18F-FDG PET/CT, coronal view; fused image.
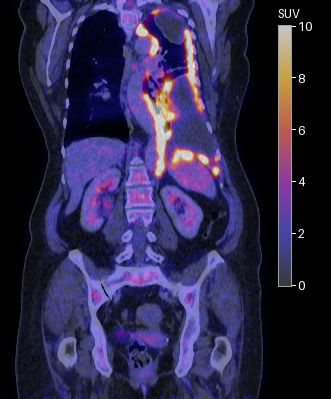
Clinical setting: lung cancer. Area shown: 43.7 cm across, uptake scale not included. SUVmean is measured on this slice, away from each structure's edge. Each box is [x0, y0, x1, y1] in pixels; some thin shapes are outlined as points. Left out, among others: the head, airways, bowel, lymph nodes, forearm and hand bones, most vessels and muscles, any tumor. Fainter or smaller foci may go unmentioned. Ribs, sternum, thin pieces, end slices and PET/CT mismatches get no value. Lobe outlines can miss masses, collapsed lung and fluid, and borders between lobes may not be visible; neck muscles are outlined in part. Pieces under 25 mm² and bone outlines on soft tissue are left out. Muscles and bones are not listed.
The plane lies in the back part of the trunk.
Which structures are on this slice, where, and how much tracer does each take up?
[{"structure": "right adrenal gland", "location": "[114, 154, 123, 168]"}, {"structure": "left kidney", "location": "[160, 185, 203, 239]", "uptake": "SUVmean about 2.8"}, {"structure": "right kidney", "location": "[79, 169, 120, 231]", "uptake": "SUVmean about 2.7"}, {"structure": "liver", "location": "[65, 137, 125, 214]", "uptake": "SUVmean about 2.1"}, {"structure": "right lower lobe", "location": "[65, 64, 127, 145]", "uptake": "SUVmean about 0.7"}, {"structure": "left upper lobe", "location": "outline 151,21 169,43 174,43 175,45 180,45 181,43 182,66 177,65 172,68 169,66 167,68 162,65 161,60 163,62 166,61 163,56 168,51 165,48 160,53 162,47 158,36 153,29 152,31 150,27 147,27 and [174, 69, 182, 74]"}, {"structure": "right upper lobe", "location": "[68, 11, 123, 81]", "uptake": "SUVmean about 0.6"}, {"structure": "spleen", "location": "[166, 155, 215, 198]", "uptake": "SUVmean about 3.1 away from the focus"}, {"structure": "aorta", "location": "outline 136,71 140,75 142,98 151,116 153,138 158,146 159,158 154,169 148,169 145,166 145,152 150,137 136,121 126,96 128,81 and [134, 36, 153, 53]", "uptake": "SUVmean about 2.1"}, {"structure": "pulmonary artery", "location": "[142, 56, 156, 70]"}]
On PET there is increased uptake at [169, 195, 177, 201], [185, 219, 188, 222] and [190, 208, 192, 213], in or next to the left kidney (highest among them: peak SUV 5.1 in this picture). On PET there is increased uptake at [91, 199, 95, 205], [96, 182, 112, 192] and [104, 202, 109, 207], in or next to the right kidney (brightest of these: peak SUV 6.1 in this picture).
Increased uptake in the chest, left of the midline, next to the left upper lobe and the aorta covers [134, 6, 167, 57] (peak over SUV 10, where the scale ends). An area of increased uptake lies in the chest, left of the midline, next to the left upper lobe, covering [181, 28, 204, 113]; peak over SUV 10, where the scale ends. There is a focus of increased uptake over the spleen (peak SUV 4.5 in this picture), at [180, 176, 190, 183]. A focus of increased uptake lies in the chest, left of the midline, at [131, 64, 135, 66]; peak SUV 4.2 in this picture.
There is also increased uptake at [140, 67, 210, 177], [211, 165, 220, 177], [212, 155, 218, 162] and [146, 337, 148, 340] (brightest of these: peak over SUV 10, where the scale ends).